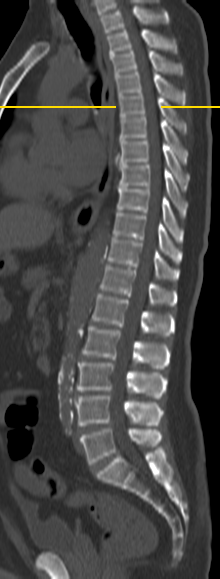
The yellow line on this side view shows where the following axial slice lies.
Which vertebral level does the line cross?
Level: T5.
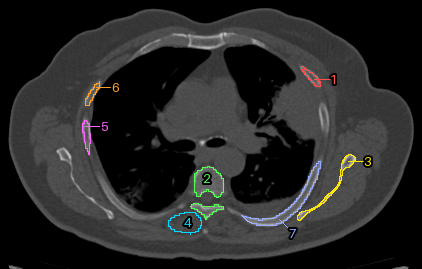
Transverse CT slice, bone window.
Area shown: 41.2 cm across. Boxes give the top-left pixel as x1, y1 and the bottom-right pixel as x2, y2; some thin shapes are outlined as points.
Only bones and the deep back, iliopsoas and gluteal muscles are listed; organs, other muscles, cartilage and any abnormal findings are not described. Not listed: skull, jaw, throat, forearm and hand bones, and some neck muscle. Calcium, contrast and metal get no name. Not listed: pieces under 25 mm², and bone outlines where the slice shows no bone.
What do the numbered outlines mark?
1: left 4th rib
2: T5 vertebra
3: left scapula
4: right deep back muscles
5: right 5th rib
6: right 4th rib
7: left 6th rib
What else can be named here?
Left 5th rib: x1=319 y1=104 x2=327 y2=135
Right 3rd rib: x1=130 y1=50 x2=143 y2=60
Right 6th rib: outline 100,180 104,181 113,196 125,207 137,215 147,217 128,216 126,212 117,208 107,196
Sternum: x1=186 y1=33 x2=224 y2=49
Right scapula: outline 61,147 65,148 71,156 72,175 76,183 98,204 111,211 112,218 109,218 106,212 80,191 73,182 70,176 70,165 61,160 57,153
Left deep back muscles: x1=210 y1=213 x2=244 y2=236